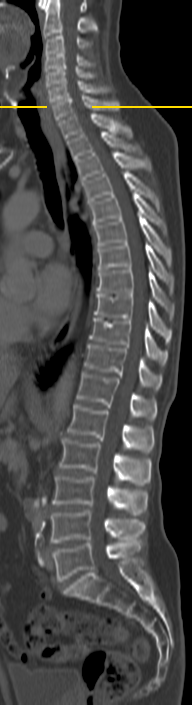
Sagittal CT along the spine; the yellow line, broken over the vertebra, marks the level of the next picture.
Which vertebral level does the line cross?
The line runs through the body of C7.
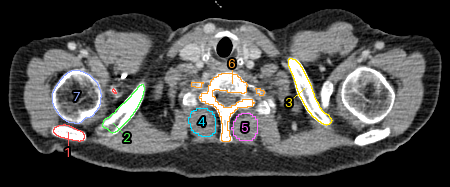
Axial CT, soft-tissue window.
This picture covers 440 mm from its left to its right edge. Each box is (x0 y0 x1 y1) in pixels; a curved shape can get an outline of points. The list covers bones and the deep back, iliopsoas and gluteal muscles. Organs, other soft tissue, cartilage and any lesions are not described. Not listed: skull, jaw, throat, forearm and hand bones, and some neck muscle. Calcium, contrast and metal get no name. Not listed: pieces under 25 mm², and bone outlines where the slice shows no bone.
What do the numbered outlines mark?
1: right scapula
2: right clavicle
3: left clavicle
4: right deep back muscles
5: left deep back muscles
6: C7 vertebra
7: right humerus
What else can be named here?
Part of T1: (184 93 195 104) and (258 101 269 113)
Left humerus: (341 68 394 123)
Left scapula: (356 128 388 145) and (319 83 331 113)